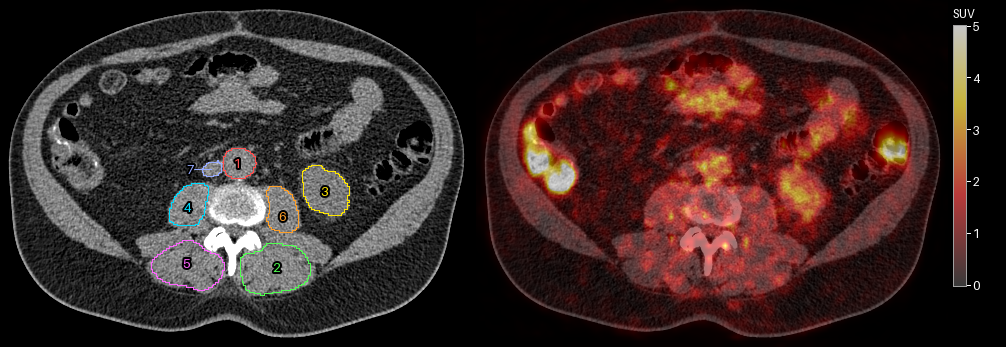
FDG PET/CT, transverse slice; CT on the left, PET fused with CT on the right.
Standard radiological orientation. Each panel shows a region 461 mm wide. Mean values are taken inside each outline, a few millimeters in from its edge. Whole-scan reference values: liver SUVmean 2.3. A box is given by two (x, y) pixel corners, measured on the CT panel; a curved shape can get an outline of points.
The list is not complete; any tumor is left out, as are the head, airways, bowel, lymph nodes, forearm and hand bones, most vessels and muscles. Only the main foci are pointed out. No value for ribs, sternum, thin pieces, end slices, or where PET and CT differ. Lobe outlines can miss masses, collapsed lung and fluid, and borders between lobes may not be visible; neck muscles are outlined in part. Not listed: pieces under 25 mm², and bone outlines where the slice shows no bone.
The slice passes through the abdomen.
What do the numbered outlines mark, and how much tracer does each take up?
1: aorta, mean SUV 2.5, similar to the liver
2: left paraspinal muscles, mean SUV 1.1
3: left kidney, mean SUV 2.5, similar to the liver
4: right psoas muscle, mean SUV 1.5
5: right paraspinal muscles, mean SUV 1.0
6: left psoas muscle, mean SUV 1.3
7: IVC, mean SUV 1.1, below the liver
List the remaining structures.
Vertebrae (parts of two levels): (223, 196)-(264, 225) and (205, 226)-(224, 249) and (248, 231)-(261, 247) and outline (223, 233) (233, 245) (243, 236) (250, 237) (253, 243) (252, 249) (242, 247) (235, 254) (235, 270) (232, 275) (229, 275) (229, 254) (225, 246) (220, 245) (213, 249) (217, 236)
There is increased uptake outside the named organs at (72, 163)-(98, 191), (51, 149)-(72, 173) and (407, 144)-(429, 158) (highest among them: peak above the display maximum of SUV 5).